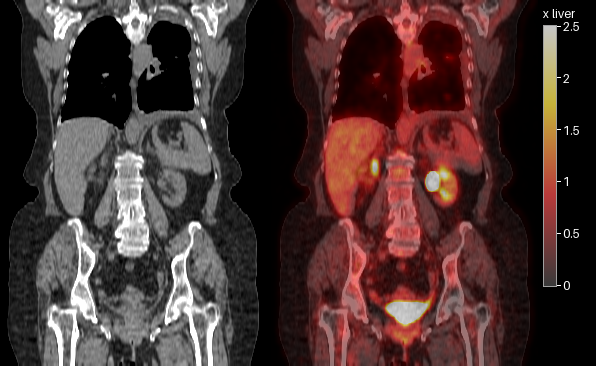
FDG PET/CT, coronal view; left: CT; right: fused PET/CT.
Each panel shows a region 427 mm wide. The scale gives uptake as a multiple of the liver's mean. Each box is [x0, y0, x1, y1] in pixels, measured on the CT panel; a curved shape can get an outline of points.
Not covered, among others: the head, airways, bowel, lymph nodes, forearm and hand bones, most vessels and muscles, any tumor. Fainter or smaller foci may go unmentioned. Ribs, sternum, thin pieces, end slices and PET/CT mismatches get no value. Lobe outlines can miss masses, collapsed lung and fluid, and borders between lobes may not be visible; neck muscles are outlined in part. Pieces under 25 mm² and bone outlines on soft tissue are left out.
The plane lies in the middle of the trunk.
[{"structure": "left adrenal gland", "location": "[147, 141, 152, 152]"}, {"structure": "right adrenal gland", "location": "[109, 125, 114, 140]"}, {"structure": "urinary bladder", "location": "[120, 303, 149, 315]", "uptake": "peak above 2.5 times the liver's mean, the top of the scale"}, {"structure": "left kidney", "location": "[162, 169, 185, 205]", "uptake": "mean uptake 1.4 times the liver's"}, {"structure": "right kidney", "location": "[89, 166, 94, 171]"}, {"structure": "liver", "location": "[54, 116, 108, 215]", "uptake": "mean uptake on this slice 1.1 times the whole liver's mean"}, {"structure": "left lower lobe", "location": "[137, 63, 193, 112]", "uptake": "mean uptake 0.3 times the liver's"}, {"structure": "right lower lobe", "location": "[62, 47, 131, 127]", "uptake": "mean uptake 0.3 times the liver's"}, {"structure": "left upper lobe", "location": "[147, 22, 190, 62]", "uptake": "mean uptake 0.3 times the liver's"}, {"structure": "right upper lobe", "location": "[75, 16, 129, 49]", "uptake": "mean uptake 0.2 times the liver's"}, {"structure": "spleen", "location": "[153, 122, 211, 174]", "uptake": "mean uptake 0.7 times the liver's"}, {"structure": "aorta", "location": "[133, 44, 152, 74] and [125, 119, 139, 143]", "uptake": "mean uptake 0.8 times the liver's"}, {"structure": "left deep back muscles", "location": "[141, 0, 150, 5]"}, {"structure": "right deep back muscles", "location": "[114, 0, 127, 12]"}, {"structure": "left gluteus medius", "location": "[192, 228, 224, 299]", "uptake": "mean uptake 0.3 times the liver's"}, {"structure": "right gluteus medius", "location": "[37, 225, 72, 312]", "uptake": "mean uptake 0.3 times the liver's"}, {"structure": "left gluteus minimus", "location": "outline 189,266 195,284 199,288 202,299 198,299 198,297 193,293 191,287 191,278 189,277"}, {"structure": "right gluteus minimus", "location": "[59, 285, 70, 302]"}, {"structure": "left psoas", "location": "[144, 181, 166, 234]", "uptake": "mean uptake 0.3 times the liver's"}, {"structure": "left iliopsoas", "location": "[169, 231, 187, 256]"}, {"structure": "right psoas", "location": "[95, 175, 113, 227]", "uptake": "mean uptake 0.4 times the liver's"}, {"structure": "right iliacus", "location": "[84, 228, 92, 243]"}, {"structure": "left ilium and acetabulum", "location": "outline 191,222 199,222 201,225 196,231 193,246 185,260 185,274 192,294 192,302 189,303 189,306 183,306 177,318 167,321 166,324 164,319 167,303 174,287 172,263 175,257 179,257 180,253 183,253 186,247 189,246 189,241 191,240 189,225", "uptake": "mean uptake 0.4 times the liver's"}, {"structure": "left inferior pubic (ischiopubic) ramus and ischium", "location": "[150, 328, 159, 340]"}, {"structure": "right ilium and acetabulum", "location": "[68, 219, 96, 321]", "uptake": "mean uptake 0.7 times the liver's"}, {"structure": "right ischium", "location": "[100, 325, 110, 340]"}, {"structure": "sacrum", "location": "[117, 241, 146, 256]", "uptake": "mean uptake 0.8 times the liver's"}, {"structure": "right clavicle", "location": "[59, 0, 75, 5]"}, {"structure": "left femur", "location": "[179, 300, 218, 365]", "uptake": "mean uptake 0.3 times the liver's"}, {"structure": "right femur", "location": "[48, 303, 78, 365]", "uptake": "mean uptake 0.5 times the liver's"}, {"structure": "left humerus", "location": "[211, 0, 226, 15]", "uptake": "mean uptake 0.1 times the liver's"}, {"structure": "right humerus", "location": "[47, 3, 58, 18]"}, {"structure": "left scapula", "location": "[191, 3, 217, 37]", "uptake": "mean uptake 0.5 times the liver's"}, {"structure": "right scapula", "location": "[54, 6, 80, 40]", "uptake": "mean uptake 0.6 times the liver's"}, {"structure": "vertebrae (parts of 10 levels)", "location": "[131, 0, 135, 2] and [130, 3, 138, 12] and [149, 6, 155, 12] and [124, 13, 146, 18] and [122, 16, 145, 37] and [130, 38, 140, 43] and [119, 153, 136, 159] and [115, 163, 142, 180] and [116, 185, 141, 205] and [117, 203, 144, 224] and [115, 225, 148, 243]", "uptake": "mean uptake 0.9 times the liver's"}, {"structure": "right ribs", "location": "[117, 16, 121, 21] and [78, 25, 85, 33] and [70, 41, 74, 49] and [66, 56, 69, 62] and [64, 69, 67, 77] and [64, 81, 67, 90] and [62, 97, 65, 102] and [57, 116, 60, 124] and [53, 141, 55, 146]"}, {"structure": "left ribs", "location": "[161, 6, 176, 12] and [147, 16, 150, 24] and [186, 22, 190, 27] and [194, 34, 199, 43] and [197, 50, 200, 55] and [197, 63, 201, 71] and [196, 78, 199, 87] and [194, 97, 198, 105] and [201, 119, 205, 127] and [208, 144, 211, 152]"}]
On PET there is increased uptake at [115, 300, 157, 324], in or next to the urinary bladder (peak above 2.5 times the liver's mean, the top of the scale). Increased uptake in or close to the left kidney lies at [155, 172, 176, 190] and [170, 191, 176, 196]; highest among them: peak above 2.5 times the liver's mean, the top of the scale.
There is increased uptake at [101, 163, 106, 171] (peak above 2.5 times the liver's mean, the top of the scale).